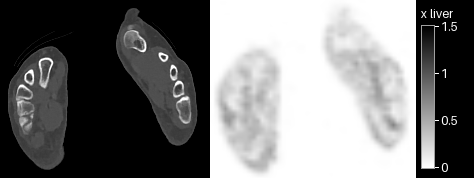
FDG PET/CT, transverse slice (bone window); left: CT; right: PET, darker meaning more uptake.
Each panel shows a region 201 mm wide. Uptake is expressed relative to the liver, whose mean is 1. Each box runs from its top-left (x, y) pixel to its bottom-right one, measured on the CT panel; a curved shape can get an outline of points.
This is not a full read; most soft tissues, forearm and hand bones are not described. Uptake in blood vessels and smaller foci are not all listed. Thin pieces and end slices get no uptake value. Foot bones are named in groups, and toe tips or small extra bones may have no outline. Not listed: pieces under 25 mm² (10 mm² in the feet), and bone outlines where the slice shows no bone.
Ankle or foot level.
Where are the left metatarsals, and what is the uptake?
Outline (157, 52) (168, 56) (184, 82) (190, 99) (188, 123) (180, 120) (177, 99) (172, 94) (174, 84) (169, 67) and (125, 27) to (147, 52); about 0.2 x liver.
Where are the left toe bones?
At (128, 22) to (133, 26).
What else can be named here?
Right metatarsals: (16, 56) to (53, 135); about 0.2 x liver